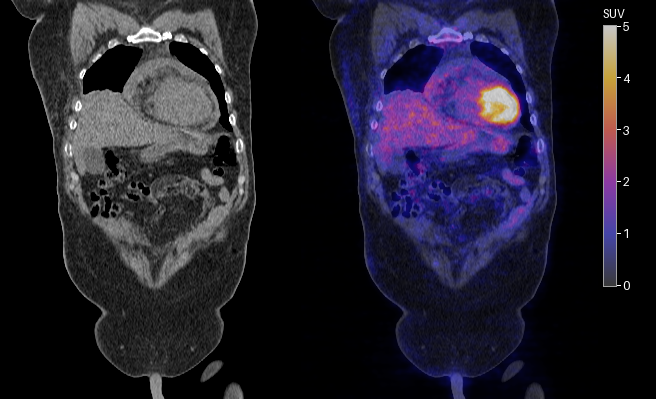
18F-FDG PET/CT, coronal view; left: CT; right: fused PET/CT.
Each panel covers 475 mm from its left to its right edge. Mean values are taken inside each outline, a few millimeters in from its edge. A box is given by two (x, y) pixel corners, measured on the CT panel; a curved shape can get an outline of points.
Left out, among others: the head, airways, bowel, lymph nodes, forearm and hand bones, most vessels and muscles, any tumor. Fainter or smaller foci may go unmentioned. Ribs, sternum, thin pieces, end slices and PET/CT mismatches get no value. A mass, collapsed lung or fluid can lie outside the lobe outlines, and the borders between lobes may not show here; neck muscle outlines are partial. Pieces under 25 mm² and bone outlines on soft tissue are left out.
The plane lies in the front part of the trunk.
The gallbladder is at (84, 148)-(104, 173), SUVmean 1.1, below the liver. Liver (72, 90)-(179, 173): SUVmean 1.9. Right middle lobe (84, 69)-(130, 93): SUVmean 0.5, well below the liver. Left upper lobe, outline (171, 43) (191, 45) (212, 64) (221, 82) (230, 130) (225, 128) (219, 121) (222, 114) (219, 101) (211, 89) (211, 82) (189, 66) (184, 65) (176, 54) (169, 50), SUVmean 0.5, well below the liver. Right upper lobe, (86, 45)-(140, 72), SUVmean 0.4, well below the liver. Stomach, (141, 133)-(207, 160), SUVmean 1.5, below the liver. Myocardium, (178, 82)-(212, 123), SUVmean 3.7, above the liver. The right atrium is at (124, 71)-(140, 96), SUVmean 1.9, similar to the liver. Left ventricle, (186, 90)-(207, 117), above SUV 5, the top of the scale. The right ventricle is at (145, 73)-(195, 126), SUVmean 1.6, below the liver. Sternum at (130, 28)-(161, 42). The right ribs are at (108, 41)-(111, 48) and (93, 54)-(100, 61) and (80, 69)-(85, 78) and (75, 101)-(81, 111) and (70, 122)-(75, 128) and (65, 144)-(70, 154). The left ribs are at (180, 37)-(186, 42) and (199, 49)-(206, 55) and (214, 66)-(220, 74) and (225, 92)-(229, 102) and (229, 114)-(234, 125) and (236, 140)-(242, 151).